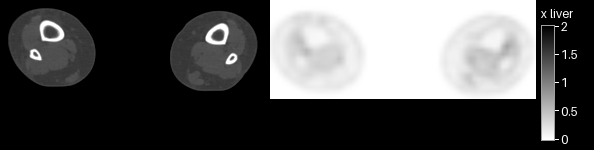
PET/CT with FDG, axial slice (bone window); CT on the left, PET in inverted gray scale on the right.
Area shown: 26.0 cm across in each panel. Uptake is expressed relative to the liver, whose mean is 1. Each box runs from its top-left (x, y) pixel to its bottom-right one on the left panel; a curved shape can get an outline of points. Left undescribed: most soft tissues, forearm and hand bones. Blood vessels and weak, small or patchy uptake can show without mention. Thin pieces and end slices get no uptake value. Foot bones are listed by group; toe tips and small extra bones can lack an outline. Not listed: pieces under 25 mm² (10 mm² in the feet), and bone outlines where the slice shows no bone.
The slice passes through the lower legs.
Left fibula: (225, 52) to (237, 65). Right fibula: (29, 48) to (41, 60). The left tibia is at (205, 22) to (229, 45), mean uptake 0.2 times the liver's. Right tibia (39, 19) to (64, 42): mean uptake 0.1 times the liver's.